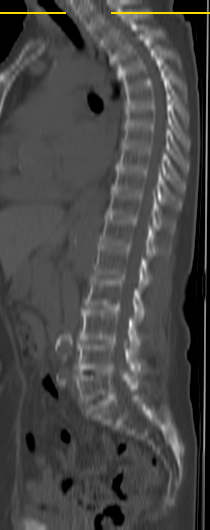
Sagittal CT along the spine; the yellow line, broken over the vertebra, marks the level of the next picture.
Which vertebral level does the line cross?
Level: T1.
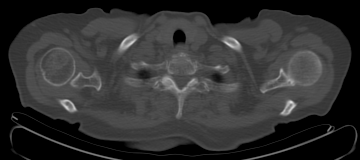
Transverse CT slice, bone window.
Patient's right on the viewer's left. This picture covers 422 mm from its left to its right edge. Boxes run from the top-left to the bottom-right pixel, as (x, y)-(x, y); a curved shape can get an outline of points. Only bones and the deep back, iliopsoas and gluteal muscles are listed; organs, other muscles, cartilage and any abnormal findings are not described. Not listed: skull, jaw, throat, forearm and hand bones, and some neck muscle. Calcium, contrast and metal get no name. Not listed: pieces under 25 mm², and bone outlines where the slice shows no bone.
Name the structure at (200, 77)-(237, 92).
Left 2nd rib.
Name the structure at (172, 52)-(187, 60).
Part of C7.
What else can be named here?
Right scapula: (68, 71)-(101, 89) and (59, 99)-(75, 111)
Left scapula: (261, 67)-(294, 92) and (281, 99)-(296, 114)
Left 1st rib: (196, 62)-(228, 73)
Right 2nd rib: (125, 78)-(153, 86)
Part of T2: outline (164, 77) (169, 77) (180, 90) (195, 79) (207, 92) (188, 93) (177, 118) (179, 105) (176, 95) (168, 89) (158, 91) (154, 88)
Right humerus: (40, 48)-(76, 87)
T1 vertebra: (167, 60)-(195, 74)
Left deep back muscles: (185, 93)-(207, 116)
Left humerus: (284, 50)-(322, 87)
Left clavicle: (223, 37)-(241, 51)
Right deep back muscles: (151, 92)-(175, 115)
Right 1st rib: (130, 60)-(149, 69)
Right clavicle: (118, 35)-(136, 54)